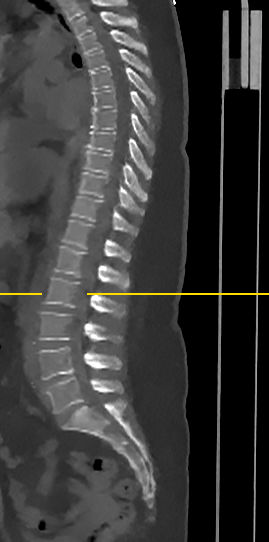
Sagittal CT along the spine; the yellow line, broken over the vertebra, marks the level of the next picture.
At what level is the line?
The line runs through the body of L2.
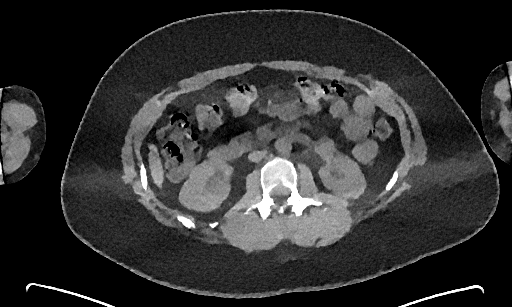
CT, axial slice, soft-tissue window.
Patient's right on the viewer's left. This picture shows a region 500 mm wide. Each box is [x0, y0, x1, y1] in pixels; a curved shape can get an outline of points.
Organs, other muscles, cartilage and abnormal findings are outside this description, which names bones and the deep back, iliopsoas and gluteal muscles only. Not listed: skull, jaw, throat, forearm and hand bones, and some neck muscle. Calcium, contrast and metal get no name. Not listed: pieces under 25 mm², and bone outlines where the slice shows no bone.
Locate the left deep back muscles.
At [289, 205, 348, 244].
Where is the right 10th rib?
At [141, 165, 146, 189].
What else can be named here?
L2 vertebra: outline 275,158 292,162 298,194 321,204 308,204 298,211 287,203 293,190 281,185 269,190 268,195 275,203 269,205 264,217 257,209 245,212 264,197 261,169 and [279, 205, 283, 212]
Right 11th rib: [178, 217, 194, 227]
Right deep back muscles: [224, 214, 279, 247]
Left psoas: [298, 164, 316, 193]
Right psoas: [246, 171, 259, 201]
Left 11th rib: [385, 173, 396, 192]